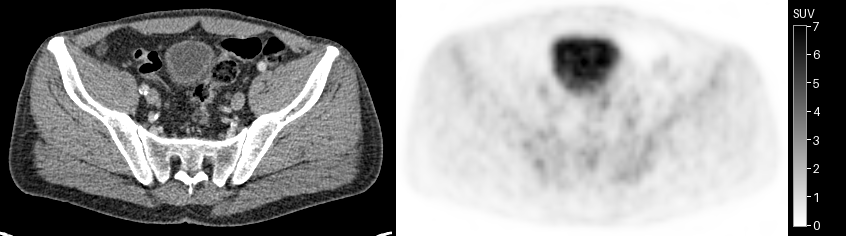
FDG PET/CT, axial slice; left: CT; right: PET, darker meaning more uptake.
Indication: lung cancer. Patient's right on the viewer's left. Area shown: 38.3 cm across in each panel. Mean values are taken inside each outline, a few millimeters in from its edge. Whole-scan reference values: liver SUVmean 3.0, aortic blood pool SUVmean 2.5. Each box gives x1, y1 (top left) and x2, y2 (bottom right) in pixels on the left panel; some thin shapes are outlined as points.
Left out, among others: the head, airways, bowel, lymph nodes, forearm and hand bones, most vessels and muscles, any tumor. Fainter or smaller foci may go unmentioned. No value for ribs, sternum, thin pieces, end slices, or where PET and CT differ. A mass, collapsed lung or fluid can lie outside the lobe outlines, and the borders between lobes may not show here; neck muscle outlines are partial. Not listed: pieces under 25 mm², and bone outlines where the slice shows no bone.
Pelvic level.
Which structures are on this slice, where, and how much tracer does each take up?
[{"structure": "urinary bladder", "location": "x1=171 y1=47 x2=205 y2=65", "uptake": "peak SUV 7.0 in this picture"}, {"structure": "left iliac artery", "location": "x1=257 y1=62 x2=265 y2=70"}, {"structure": "right iliac artery", "location": "x1=140 y1=83 x2=148 y2=95"}, {"structure": "left iliac vein", "location": "x1=231 y1=92 x2=245 y2=110"}, {"structure": "right iliac vein", "location": "x1=146 y1=89 x2=157 y2=102"}, {"structure": "left deep back muscles", "location": "x1=195 y1=183 x2=220 y2=205", "uptake": "SUVmean 0.8"}, {"structure": "right deep back muscles", "location": "x1=158 y1=182 x2=185 y2=202", "uptake": "SUVmean 0.8"}, {"structure": "left gluteus maximus", "location": "x1=232 y1=157 x2=354 y2=208", "uptake": "SUVmean 0.6"}, {"structure": "right gluteus maximus", "location": "outline 35,143 50,146 63,156 100,173 133,183 142,191 142,201 101,195 49,178 35,161 32,153", "uptake": "SUVmean 0.6"}, {"structure": "left gluteus medius", "location": "outline 348,74 353,76 356,88 354,138 337,150 264,170 263,162 269,154 292,132 319,117 334,102", "uptake": "SUVmean 0.8"}, {"structure": "right gluteus medius", "location": "outline 37,74 42,74 46,90 66,116 96,132 117,149 122,157 119,165 106,167 98,164 57,147 41,135 32,111 32,82", "uptake": "SUVmean 0.8"}, {"structure": "left gluteus minimus", "location": "outline 334,60 342,63 344,75 330,105 316,118 289,127 292,120 317,101", "uptake": "SUVmean 1.0"}, {"structure": "right gluteus minimus", "location": "outline 47,59 54,60 66,93 99,122 100,128 80,121 61,107 47,84", "uptake": "SUVmean 0.9"}, {"structure": "left iliopsoas", "location": "x1=249 y1=51 x2=321 y2=113", "uptake": "SUVmean 0.8"}, {"structure": "right iliopsoas", "location": "x1=75 y1=54 x2=136 y2=110", "uptake": "SUVmean 0.8"}, {"structure": "left ilium", "location": "outline 328,46 334,46 337,55 328,68 324,87 316,101 277,131 245,181 234,182 232,179 246,139 244,131 263,114 284,108 305,87 321,64", "uptake": "SUVmean 1.7"}, {"structure": "right ilium", "location": "outline 54,37 62,37 86,91 109,108 123,112 136,125 137,138 150,169 151,181 148,184 143,184 134,175 107,126 67,93 57,57 47,47", "uptake": "SUVmean 1.4"}, {"structure": "sacrum", "location": "x1=138 y1=128 x2=243 y2=193", "uptake": "SUVmean 1.8"}]
On PET there is increased uptake at x1=158 y1=39 x2=220 y2=87, in or next to the urinary bladder (peak above SUV 7, the top of the scale).